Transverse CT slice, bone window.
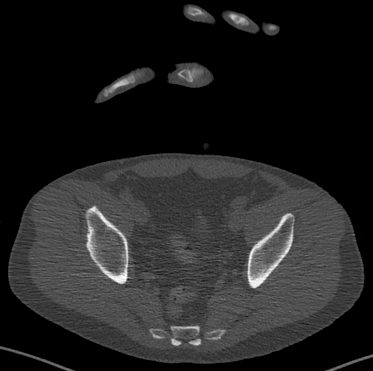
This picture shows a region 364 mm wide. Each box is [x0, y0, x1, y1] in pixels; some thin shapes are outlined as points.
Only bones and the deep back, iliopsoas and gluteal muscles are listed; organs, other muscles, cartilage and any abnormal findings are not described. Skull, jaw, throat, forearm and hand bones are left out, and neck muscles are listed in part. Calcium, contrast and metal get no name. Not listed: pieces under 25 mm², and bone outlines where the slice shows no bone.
Pelvis.
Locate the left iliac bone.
At [246, 213, 295, 287].
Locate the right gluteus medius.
At [32, 202, 78, 278].
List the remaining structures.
Right gluteus maximus: outline 36,267 121,305 139,320 150,339 147,343 137,341 119,327 52,298 37,283
Left iliopsoas muscle: [243, 190, 302, 239]
Left gluteus minimus: outline 306,213 313,214 309,246 292,269 279,275 280,268 293,250 300,219
Left gluteus medius: [268, 208, 341, 296]
Right gluteus minimus: outline 66,205 75,210 79,236 95,263 96,272 83,266 63,236 60,219
Right iliopsoas muscle: [79, 183, 132, 230]
Right iliac bone: [85, 207, 128, 284]
Left gluteus maximus: outline 331,273 335,273 335,286 321,306 236,343 229,343 226,339 226,333 249,314 289,299
Sacrum: [149, 325, 225, 346]